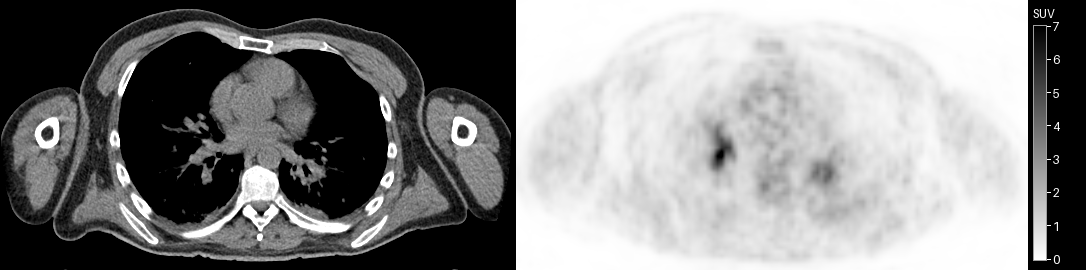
FDG PET/CT, transverse slice; left: CT; right: PET, darker meaning more uptake.
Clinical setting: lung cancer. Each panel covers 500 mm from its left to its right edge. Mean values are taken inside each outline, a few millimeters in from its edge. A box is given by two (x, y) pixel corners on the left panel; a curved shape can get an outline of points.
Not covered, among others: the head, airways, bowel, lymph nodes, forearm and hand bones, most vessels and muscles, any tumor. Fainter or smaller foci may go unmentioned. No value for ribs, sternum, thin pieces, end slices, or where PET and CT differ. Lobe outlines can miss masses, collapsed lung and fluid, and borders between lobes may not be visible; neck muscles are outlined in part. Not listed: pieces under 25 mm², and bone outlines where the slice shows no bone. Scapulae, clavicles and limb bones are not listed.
The slice passes through the chest.
| Structure | Location | Uptake |
|---|---|---|
| left lower lobe | (278, 143)-(385, 218) | SUVmean 1.3 |
| right lower lobe | (124, 149)-(243, 225) | SUVmean 1.0 |
| right middle lobe | (120, 75)-(222, 157) | SUVmean 0.9 |
| left upper lobe | (278, 49)-(387, 159) | SUVmean 0.6 |
| right upper lobe | outline (186, 34) (210, 35) (247, 54) (217, 79) (175, 74) (152, 83) (140, 95) (130, 120) (120, 130) (124, 92) (138, 64) (167, 41) | SUVmean 0.4 |
| myocardium | (283, 97)-(314, 127) | SUVmean 1.4 |
| left atrium | (231, 117)-(282, 147) | SUVmean 1.9 |
| right atrium | (211, 74)-(234, 111) | SUVmean 1.3 |
| right ventricle | (254, 60)-(294, 94) | SUVmean 1.4 |
| aorta | (232, 84)-(271, 116) and (257, 146)-(280, 168) | SUVmean 1.8 |
| left deep back muscles | (264, 220)-(300, 244) | SUVmean 0.9 |
| right deep back muscles | (218, 220)-(254, 242) | SUVmean 0.8 |
| sternum | (237, 36)-(272, 52) | - |
| vertebrae (parts of three levels) | (241, 166)-(277, 202) and (244, 206)-(256, 213) and (264, 206)-(277, 214) and (243, 211)-(276, 230) and (257, 234)-(262, 239) | - |
| right ribs | (118, 63)-(134, 96) and (111, 131)-(119, 147) and (117, 164)-(130, 185) and (132, 195)-(151, 219) and outline (239, 197) (243, 202) (242, 206) (219, 228) (199, 236) (184, 234) (201, 230) (221, 220) (233, 209) | - |
| left ribs | (320, 43)-(337, 53) and (380, 97)-(390, 120) and (388, 143)-(396, 157) and (381, 172)-(393, 188) and outline (280, 196) (291, 208) (309, 218) (348, 227) (339, 231) (303, 227) (278, 206) and (366, 197)-(382, 214) | - |
There is a focus of increased uptake in the chest, right of the midline, next to the right middle lobe and the right lower lobe (peak above SUV 7, the top of the scale), at (194, 125)-(218, 171). Focal uptake in the chest, left of the midline, next to the left lower lobe, at (295, 161)-(318, 185): peak SUV 4.4 in this picture.